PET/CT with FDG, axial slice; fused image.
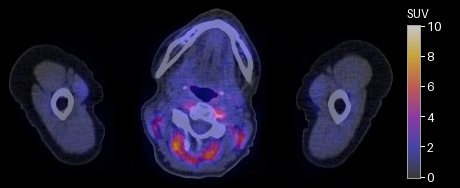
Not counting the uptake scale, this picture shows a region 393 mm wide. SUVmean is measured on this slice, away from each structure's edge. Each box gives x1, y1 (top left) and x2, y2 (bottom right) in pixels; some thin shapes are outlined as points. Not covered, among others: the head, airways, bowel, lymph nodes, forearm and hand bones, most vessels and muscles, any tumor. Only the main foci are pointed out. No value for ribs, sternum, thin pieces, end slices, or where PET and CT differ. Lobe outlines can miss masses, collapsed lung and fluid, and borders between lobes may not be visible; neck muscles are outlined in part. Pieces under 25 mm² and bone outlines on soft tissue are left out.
Level of the upper cervical spine.
Structures:
Left humerus: x1=329 y1=89 x2=350 y2=123; SUVmean about 0.6
Right humerus: x1=51 y1=88 x2=72 y2=119; SUVmean about 0.7
Cervical vertebrae (parts of two levels): x1=195 y1=102 x2=211 y2=113 and x1=190 y1=106 x2=199 y2=118 and x1=173 y1=110 x2=188 y2=125 and outline 212,110 218,116 222,116 218,116 215,121 223,123 225,130 220,136 204,136 198,141 190,133 189,126 192,132 198,136 208,133 212,129 213,123 203,117 208,117 and x1=180 y1=122 x2=186 y2=135 and x1=184 y1=139 x2=189 y2=150
There is a focus of increased uptake at the level of the upper neck, near the midline, beside the spine (peak SUV 7.8 in this picture), at x1=169 y1=130 x2=221 y2=165. An area of increased uptake lies at the level of the upper neck, left of the midline, next to the spine, covering x1=210 y1=90 x2=246 y2=148; peak SUV 5.8 in this picture. There is a focus of increased uptake at the level of the upper neck, far right of the midline (peak SUV 4.0 in this picture), at x1=151 y1=114 x2=164 y2=138. Focal uptake at the level of the upper neck, right of the midline, next to the spine, at x1=180 y1=100 x2=196 y2=111: peak SUV 3.8 in this picture. Focal uptake at the level of the upper neck, near the midline, in front of the spine, at x1=188 y1=84 x2=193 y2=90: peak SUV 2.7 in this picture. At the edge of a vertebra, degenerative change or muscle can take up FDG; infection, inflammation or a tumor can look the same.